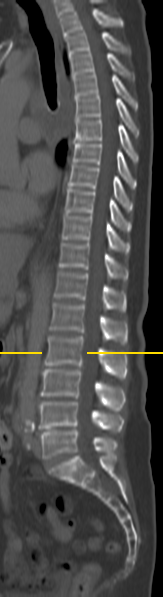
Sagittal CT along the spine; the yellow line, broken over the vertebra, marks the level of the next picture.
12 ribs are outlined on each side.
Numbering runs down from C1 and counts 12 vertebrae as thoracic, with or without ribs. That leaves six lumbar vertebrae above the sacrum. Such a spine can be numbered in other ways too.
The line runs through the body of L3.
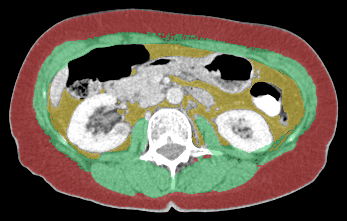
CT, axial slice, soft-tissue window, with three tissues tinted.
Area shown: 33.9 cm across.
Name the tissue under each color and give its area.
Yellow: visceral fat, 54 cm²
Green: skeletal muscle, 123 cm²
Red: subcutaneous fat, 168 cm²